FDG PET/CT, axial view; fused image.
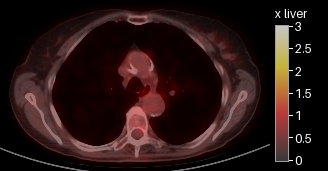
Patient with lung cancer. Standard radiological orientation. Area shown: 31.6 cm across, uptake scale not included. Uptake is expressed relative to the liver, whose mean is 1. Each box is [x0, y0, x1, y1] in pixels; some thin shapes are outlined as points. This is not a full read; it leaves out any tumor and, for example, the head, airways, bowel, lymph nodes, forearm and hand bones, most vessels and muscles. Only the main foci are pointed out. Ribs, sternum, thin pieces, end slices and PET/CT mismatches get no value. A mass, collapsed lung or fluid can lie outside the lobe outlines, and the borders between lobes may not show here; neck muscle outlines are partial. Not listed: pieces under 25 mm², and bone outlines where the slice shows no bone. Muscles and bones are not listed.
Thoracic level.
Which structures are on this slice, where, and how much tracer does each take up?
On this slice:
Lower lobe of the left lung: [150, 111, 213, 144]; about 0.1 x liver
Lower lobe of the right lung: outline 122,115 124,115 124,122 119,135 111,141 99,145 85,142 110,127
Upper lobe of the left lung: [136, 23, 221, 115]; about 0.1 x liver
Upper lobe of the right lung: [53, 22, 137, 141]; about 0.1 x liver
Aorta: [143, 93, 165, 115] and [127, 52, 149, 76]; about 0.6 x liver